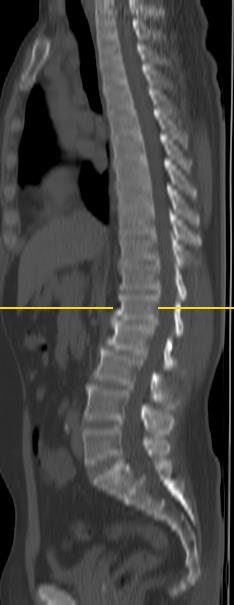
The yellow line on this side view shows where the following axial slice lies.
The slice is at L1.
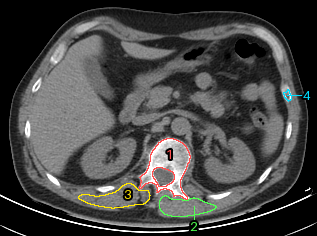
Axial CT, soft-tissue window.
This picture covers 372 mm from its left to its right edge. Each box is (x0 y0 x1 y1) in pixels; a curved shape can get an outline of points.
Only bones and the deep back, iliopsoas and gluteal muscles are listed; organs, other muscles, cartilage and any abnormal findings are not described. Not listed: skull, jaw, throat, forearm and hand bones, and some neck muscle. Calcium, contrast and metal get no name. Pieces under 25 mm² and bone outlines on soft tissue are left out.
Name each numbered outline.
1: L1 vertebra
2: left deep back muscles
3: right deep back muscles
4: left 9th rib
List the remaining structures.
Left 10th rib: (287 124 291 138)
Left 11th rib: (259 168 270 183)
Left 12th rib: (209 192 229 198)
Right 8th rib: (51 58 56 62)
Right 9th rib: (32 79 40 91)
Right 10th rib: (25 122 29 137)
Right 11th rib: (47 174 58 185)
Right 12th rib: (98 187 113 191)